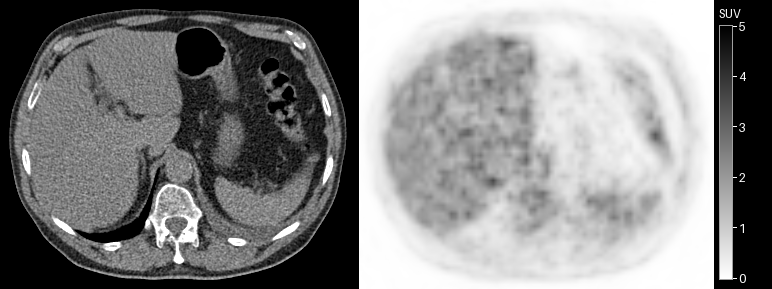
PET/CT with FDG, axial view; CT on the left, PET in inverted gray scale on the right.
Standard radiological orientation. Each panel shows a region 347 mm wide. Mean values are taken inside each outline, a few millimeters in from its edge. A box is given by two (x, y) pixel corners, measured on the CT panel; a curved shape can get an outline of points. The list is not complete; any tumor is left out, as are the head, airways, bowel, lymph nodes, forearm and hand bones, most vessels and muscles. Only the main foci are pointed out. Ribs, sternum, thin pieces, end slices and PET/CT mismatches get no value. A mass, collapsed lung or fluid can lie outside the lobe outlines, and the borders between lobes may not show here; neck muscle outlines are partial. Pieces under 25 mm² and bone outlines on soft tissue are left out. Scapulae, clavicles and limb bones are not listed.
Lower chest and upper abdomen.
Right adrenal: (140, 153)-(144, 177). Liver (32, 29)-(181, 231): mean SUV 1.9. The lower lobe of the right lung is at outline (149, 195) (152, 195) (152, 206) (148, 207) (148, 219) (144, 220) (144, 227) (140, 227) (131, 240) (86, 240) (86, 237) (106, 237) (107, 232) (119, 232) (120, 228) (135, 224) (140, 219) (140, 212) (145, 211). The spleen is at (215, 153)-(318, 227), mean SUV 1.7. Stomach with its contents, (170, 24)-(243, 165), mean SUV 0.4. The aorta is at (165, 153)-(189, 181), mean SUV 1.6. Portal or splenic vein: (111, 108)-(123, 119). Left paraspinal muscles, (186, 241)-(252, 265), mean SUV 0.7. Right paraspinal muscles (111, 241)-(169, 265): mean SUV 0.7. The vertebrae (parts of two levels) are at (150, 185)-(201, 247) and (167, 234)-(191, 263), mean SUV 1.9. Right ribs: (28, 83)-(38, 109) and (22, 150)-(29, 175) and (55, 219)-(75, 235) and (146, 220)-(150, 226) and (105, 242)-(120, 249). The left ribs are at (322, 94)-(331, 115) and (322, 157)-(332, 184) and (272, 224)-(298, 239) and (228, 238)-(245, 245).